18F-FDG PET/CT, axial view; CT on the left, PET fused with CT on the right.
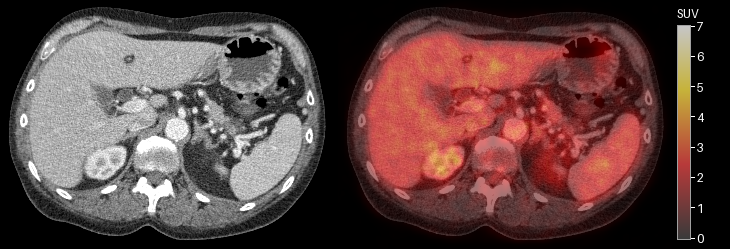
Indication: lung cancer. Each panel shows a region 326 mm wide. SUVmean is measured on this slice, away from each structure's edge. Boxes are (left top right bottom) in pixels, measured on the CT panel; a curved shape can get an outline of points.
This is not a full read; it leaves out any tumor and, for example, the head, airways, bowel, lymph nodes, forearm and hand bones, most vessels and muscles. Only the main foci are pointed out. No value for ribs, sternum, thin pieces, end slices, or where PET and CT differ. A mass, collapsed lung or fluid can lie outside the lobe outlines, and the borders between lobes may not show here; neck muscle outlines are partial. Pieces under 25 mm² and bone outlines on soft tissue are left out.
Abdomen.
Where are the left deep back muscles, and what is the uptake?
At (160 193 232 225); SUVmean 0.8.
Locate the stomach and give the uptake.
At (199 34 281 91); SUVmean 1.4.
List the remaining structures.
Portal and splenic vein: (117 97 147 111) and (234 136 246 150) and (208 119 212 125)
Right adrenal gland: (122 132 136 139)
Spleen: (230 114 301 199) and (214 165 227 175); SUVmean 2.5
Liver: (29 31 221 187); SUVmean 2.6
Gallbladder: (98 89 109 104)
Left adrenal gland: (191 120 207 144)
Vertebrae (parts of two levels): (138 136 174 150) and (133 177 146 191) and (165 180 173 194) and (140 185 167 212)
Left ribs: (307 91 313 104) and (307 129 312 142) and (281 177 293 192) and (196 193 207 201) and (240 203 253 210)
Inferior vena cava: (128 112 156 131); SUVmean 2.8
Right deep back muscles: (80 189 146 218); SUVmean 0.7
Right kidney: (85 146 126 179); SUVmean 3.6
Right ribs: (40 42 53 58) and (27 80 33 90) and (20 114 26 125) and (28 162 39 181) and (102 185 115 193) and (57 189 70 198)
Aorta: (165 117 187 139); SUVmean 2.8
Pancreas: (207 99 235 130)